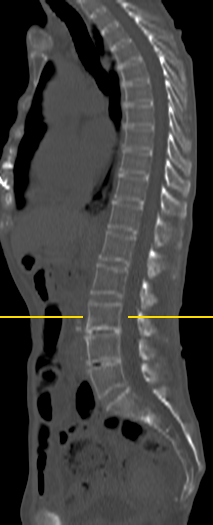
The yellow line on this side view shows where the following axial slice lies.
The slice is at L3.
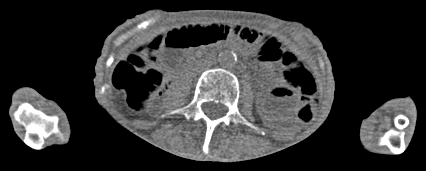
CT, axial slice, soft-tissue window.
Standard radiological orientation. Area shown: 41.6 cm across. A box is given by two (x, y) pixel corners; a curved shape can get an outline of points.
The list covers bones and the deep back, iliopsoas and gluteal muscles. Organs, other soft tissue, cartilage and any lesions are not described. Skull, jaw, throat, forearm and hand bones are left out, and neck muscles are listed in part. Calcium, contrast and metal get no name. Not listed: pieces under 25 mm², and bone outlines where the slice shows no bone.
Anatomy:
L3: outline (215, 69) (226, 70) (237, 78) (235, 108) (255, 128) (246, 123) (232, 120) (225, 123) (222, 120) (212, 129) (205, 152) (207, 121) (180, 112) (168, 113) (191, 103) (202, 73)
Right humerus: (14, 103)-(59, 137)
Left paraspinal muscles: (213, 127)-(266, 160)
Right paraspinal muscles: (153, 119)-(203, 157)
Left psoas muscle: (242, 81)-(251, 114)
Right psoas muscle: (159, 70)-(192, 109)